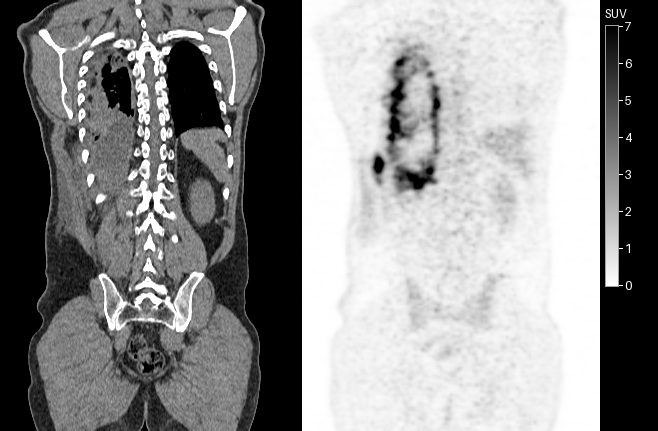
18F-FDG PET/CT, coronal slice; CT on the left, PET in inverted gray scale on the right.
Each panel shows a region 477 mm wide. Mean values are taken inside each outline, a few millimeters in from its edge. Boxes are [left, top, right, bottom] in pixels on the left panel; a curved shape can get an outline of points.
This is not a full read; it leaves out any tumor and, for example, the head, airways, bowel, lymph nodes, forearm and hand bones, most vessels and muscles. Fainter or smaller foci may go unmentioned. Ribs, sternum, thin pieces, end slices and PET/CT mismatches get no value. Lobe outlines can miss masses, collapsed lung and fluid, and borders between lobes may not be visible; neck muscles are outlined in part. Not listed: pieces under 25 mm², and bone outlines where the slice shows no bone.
The plane lies in the back part of the trunk.
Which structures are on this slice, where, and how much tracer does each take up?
Structures:
- Left kidney: [190, 178, 215, 224]; SUVmean about 1.5
- Liver: [199, 127, 224, 140]; SUVmean about 1.8
- Left lower lobe: [166, 41, 222, 136]; SUVmean about 0.6
- Right lower lobe: [101, 71, 132, 117] and [89, 77, 95, 87] and [87, 96, 91, 102] and [94, 135, 99, 140] and [87, 111, 89, 117]; SUVmean about 1.3
- Right upper lobe: [101, 52, 128, 80]
- Spleen: [180, 129, 228, 183]; SUVmean about 1.6
- Left deep back muscles: [155, 238, 182, 276] and [144, 0, 165, 38] and [167, 223, 174, 233]; SUVmean about 0.6
- Right deep back muscles: [108, 223, 143, 288] and [117, 4, 141, 40]; SUVmean about 0.7
- Left gluteus maximus: [159, 307, 249, 430]; SUVmean about 0.5
- Right gluteus maximus: [40, 296, 132, 430]; SUVmean about 0.4
- Left gluteus medius: [192, 279, 215, 323]; SUVmean about 0.4
- Right gluteus medius: [89, 277, 102, 306]; SUVmean about 0.6
- Left ilium: [173, 272, 203, 331]; SUVmean about 1.4
- Right ilium: [98, 274, 122, 329]; SUVmean about 1.4
- Sacrum: [115, 292, 175, 329]; SUVmean about 1.2
- Left scapula: outline 238,6 244,7 245,12 243,18 229,36 234,73 232,104 230,104 229,96 233,83 233,71 227,37 215,35 209,30 212,28 217,32 224,32 233,20; SUVmean about 0.6
- Right scapula: outline 40,30 45,30 54,44 64,49 78,45 84,40 84,36 89,36 88,40 78,47 78,50 65,50 61,54 61,74 65,86 63,100 67,108 70,109 71,117 68,117 62,102 59,56 53,47 45,42 39,33; SUVmean about 0.6
- Vertebrae (parts of 18 levels): [135, 0, 140, 3] and [136, 9, 140, 18] and [141, 21, 144, 27] and [142, 32, 147, 40] and [157, 34, 164, 44] and [127, 39, 136, 48] and [136, 41, 156, 53] and [136, 52, 144, 61] and [150, 52, 160, 61] and [139, 64, 144, 81] and [154, 64, 158, 78] and [155, 82, 161, 95] and [140, 84, 148, 96] and [156, 97, 164, 110] and [141, 99, 149, 111] and [144, 114, 148, 125] and [159, 114, 164, 125] and [145, 129, 148, 140] and [161, 129, 164, 140] and [142, 142, 147, 156] and [161, 146, 166, 158] and [139, 161, 147, 177] and [158, 165, 165, 179] and [131, 182, 149, 211] and [153, 184, 171, 211] and [136, 202, 141, 215] and [159, 204, 172, 218] and [127, 210, 132, 215] and [140, 212, 158, 233] and [135, 227, 140, 233] and [159, 227, 163, 235] and [144, 234, 155, 250] and [172, 234, 177, 241] and [158, 251, 163, 259] and [143, 259, 156, 273] and [134, 277, 163, 293]; SUVmean about 1.1
- Right ribs: [93, 32, 112, 44] and [117, 39, 125, 46] and [129, 51, 133, 61] and [83, 52, 91, 61] and [133, 64, 138, 76] and [79, 66, 85, 76] and [136, 79, 139, 91] and [78, 81, 84, 89] and [78, 94, 83, 104] and [138, 96, 141, 106] and [79, 109, 83, 121] and [139, 109, 143, 121] and [138, 126, 142, 136] and [79, 129, 84, 140] and [135, 148, 139, 155] and [82, 150, 87, 162] and [129, 171, 135, 179] and [88, 174, 92, 185] and [96, 195, 102, 203]
- Left ribs: [167, 30, 202, 38] and [200, 45, 209, 53] and [163, 47, 169, 53] and [160, 60, 164, 72] and [209, 62, 215, 72] and [160, 77, 165, 87] and [214, 81, 220, 91] and [162, 92, 166, 102] and [220, 101, 225, 113] and [164, 109, 168, 119] and [225, 126, 229, 136] and [167, 127, 170, 136] and [169, 150, 172, 158] and [228, 156, 231, 166] and [168, 172, 172, 181] and [224, 187, 227, 198]
An area of increased uptake lies in the chest, right of the midline, next to the right lower lobe and the right upper lobe, covering [84, 54, 114, 155]; peak over SUV 7, where the scale ends. An area of increased uptake lies in the chest, right of the midline, next to the right lower lobe, covering [127, 84, 138, 138]; peak over SUV 7, where the scale ends. There is a focus of increased uptake at the edge of the right upper lobe (peak SUV 5.2 in this picture), at [124, 71, 131, 78]. A focus of increased uptake lies in the lower chest or upper abdomen, right of the midline, next to a right rib, at [132, 148, 135, 153]; peak SUV 4.8 in this picture. A focus of increased uptake lies in the chest, right of the midline, next to the right upper lobe, at [118, 60, 126, 66]; peak SUV 4.2 in this picture. Focal uptake in the chest, right of the midline, next to the right upper lobe, at [104, 49, 107, 51]: peak SUV 3.5 in this picture.
Further areas of uptake in the abdomen or pelvis: [92, 159, 133, 190] and [70, 156, 82, 173]; highest among them: peak over SUV 7, where the scale ends.